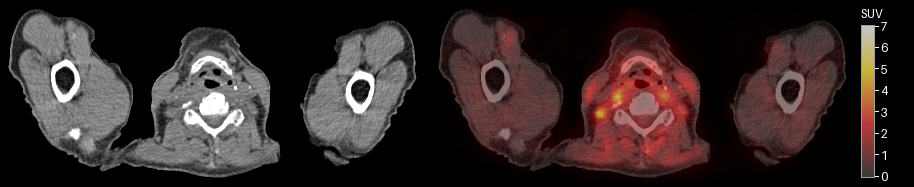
PET/CT with FDG, axial slice; CT on the left, PET fused with CT on the right.
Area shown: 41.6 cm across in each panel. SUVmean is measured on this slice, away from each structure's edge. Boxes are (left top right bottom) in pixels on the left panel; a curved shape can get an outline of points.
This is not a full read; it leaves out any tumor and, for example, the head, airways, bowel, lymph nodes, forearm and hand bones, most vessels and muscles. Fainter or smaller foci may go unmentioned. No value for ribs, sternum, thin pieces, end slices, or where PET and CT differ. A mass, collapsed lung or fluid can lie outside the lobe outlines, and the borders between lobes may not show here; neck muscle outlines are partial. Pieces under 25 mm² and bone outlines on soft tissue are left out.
Middle of the neck.
| Structure | Location | Uptake |
|---|---|---|
| left humerus | (346 72 373 114) | SUVmean about 0.3 |
| right humerus | (52 60 79 103) | SUVmean about 0.3 |
| right scapula | (67 129 80 139) | - |
| cervical vertebrae (parts of two levels) | (202 94 224 113) and (183 102 190 107) and (219 103 227 113) and (200 105 205 113) and outline 188,109 192,109 213,129 219,128 236,109 242,112 242,119 239,124 228,122 214,136 202,125 185,121 | - |
There is a focus of increased uptake in the middle of the neck, right of the midline, beside the spine (peak SUV 5.2 in this picture), at (165 81 203 120). There is a focus of increased uptake in the middle of the neck, left of the midline, beside the spine (peak SUV 3.8 in this picture), at (226 89 241 102). There is a focus of increased uptake in the middle of the neck, left of the midline, beside the spine (peak SUV 2.9 in this picture), at (246 107 253 115). A focus of increased uptake lies in the middle of the neck, far right of the midline, at (158 88 160 97); peak SUV 2.8 in this picture.